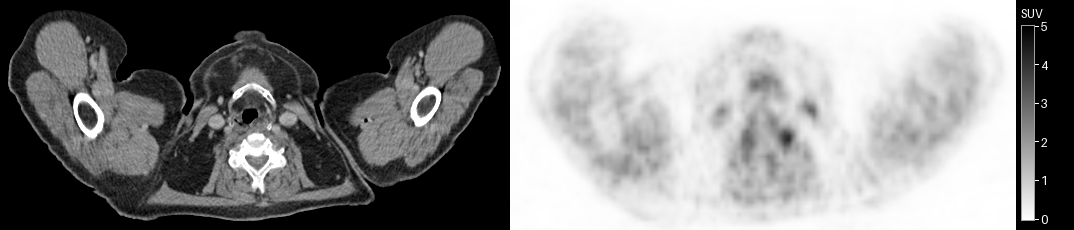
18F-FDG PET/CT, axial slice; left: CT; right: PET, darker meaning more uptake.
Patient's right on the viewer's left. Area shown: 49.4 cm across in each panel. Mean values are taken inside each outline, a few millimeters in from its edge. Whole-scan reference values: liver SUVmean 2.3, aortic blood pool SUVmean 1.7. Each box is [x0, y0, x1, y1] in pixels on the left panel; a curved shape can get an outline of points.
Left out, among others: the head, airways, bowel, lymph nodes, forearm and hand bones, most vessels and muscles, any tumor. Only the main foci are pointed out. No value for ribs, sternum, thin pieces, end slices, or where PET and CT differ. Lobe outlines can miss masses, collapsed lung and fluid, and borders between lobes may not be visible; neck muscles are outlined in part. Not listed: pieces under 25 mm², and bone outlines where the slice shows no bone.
Level of the middle cervical spine.
[{"structure": "left paraspinal muscles (part)", "location": "[269, 175, 281, 188]"}, {"structure": "left humerus", "location": "[410, 86, 440, 126]", "uptake": "mean SUV 1.3"}, {"structure": "right humerus", "location": "[74, 92, 103, 139]", "uptake": "mean SUV 0.8"}, {"structure": "cervical vertebrae (parts of two levels)", "location": "[248, 134, 264, 140] and [229, 140, 285, 191]", "uptake": "mean SUV 1.7"}]
A focus of increased uptake lies in the middle of the neck, left of the midline, next to the spine, at [271, 131, 281, 145]; SUV up to 4.2 here.